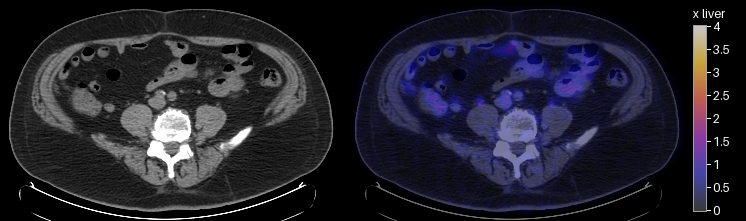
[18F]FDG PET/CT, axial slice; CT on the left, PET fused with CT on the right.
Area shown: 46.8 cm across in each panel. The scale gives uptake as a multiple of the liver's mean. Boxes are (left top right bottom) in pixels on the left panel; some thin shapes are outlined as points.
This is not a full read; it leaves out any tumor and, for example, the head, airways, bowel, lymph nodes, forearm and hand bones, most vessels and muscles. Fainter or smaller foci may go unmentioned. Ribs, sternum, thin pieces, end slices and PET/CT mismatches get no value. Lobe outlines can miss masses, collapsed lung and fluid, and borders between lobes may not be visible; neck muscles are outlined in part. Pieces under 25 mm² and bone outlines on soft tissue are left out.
Level of the iliac crests.
| Structure | Location | Uptake |
|---|---|---|
| left common iliac artery | (168 92 175 100) | - |
| right common iliac artery | (156 91 164 98) | - |
| inferior vena cava | (149 96 164 107) | - |
| left deep back muscles | (177 151 222 185) | mean uptake 0.3 times the liver's |
| right deep back muscles | (125 150 165 183) | mean uptake 0.3 times the liver's |
| left psoas | (196 106 223 135) | mean uptake 0.3 times the liver's |
| right psoas | (122 105 151 136) | mean uptake 0.3 times the liver's |
| left ilium | (230 128 250 145) | - |
| vertebrae (parts of two levels) | (154 111 190 140) and (147 142 160 155) and (183 146 192 155) and outline 159,147 170,158 173,158 182,148 188,155 188,157 180,158 172,164 173,176 171,177 168,174 167,163 160,157 152,155 | mean uptake 0.4 times the liver's |